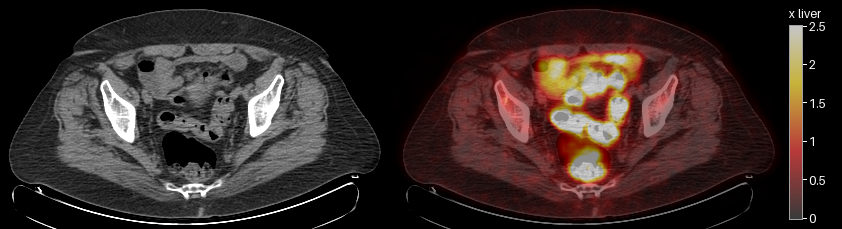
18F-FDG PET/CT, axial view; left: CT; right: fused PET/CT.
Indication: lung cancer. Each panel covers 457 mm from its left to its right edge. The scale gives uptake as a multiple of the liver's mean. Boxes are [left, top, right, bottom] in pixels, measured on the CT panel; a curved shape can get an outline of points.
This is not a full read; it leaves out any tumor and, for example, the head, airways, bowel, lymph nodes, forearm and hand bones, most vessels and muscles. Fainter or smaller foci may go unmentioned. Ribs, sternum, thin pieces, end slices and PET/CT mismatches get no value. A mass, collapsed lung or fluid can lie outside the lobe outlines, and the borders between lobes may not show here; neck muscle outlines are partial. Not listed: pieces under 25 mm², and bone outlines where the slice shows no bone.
Pelvis.
Left external iliac artery: [237, 86, 243, 92]. Right external iliac artery: [142, 89, 146, 95]. Left external iliac vein at [230, 89, 239, 98]. Right external iliac vein at [143, 94, 151, 103]. The left gluteus maximus is at [226, 126, 323, 193], mean uptake 0.3 times the liver's. The right gluteus maximus is at outline 64,132 89,141 141,169 163,188 165,195 162,198 150,197 67,162 59,152 59,142, mean uptake 0.3 times the liver's. Left gluteus medius, [274, 74, 322, 135], mean uptake 0.3 times the liver's. Right gluteus medius [58, 86, 94, 139]: mean uptake 0.4 times the liver's. The left gluteus minimus is at outline 289,74 296,77 292,102 280,125 270,130 282,103, mean uptake 0.3 times the liver's. Right gluteus minimus outline 89,80 95,83 100,108 110,124 112,133 99,124 88,106 86,84: mean uptake 0.4 times the liver's. Left iliopsoas outline 275,60 280,62 281,67 269,84 255,96 245,98 244,88: mean uptake 0.3 times the liver's. Right iliopsoas, [102, 70, 137, 105], mean uptake 0.4 times the liver's. Left ilium, [248, 75, 283, 135], mean uptake 0.5 times the liver's. Right ilium [100, 81, 134, 141]: mean uptake 0.7 times the liver's. Sacrum: [182, 184, 206, 197] and [165, 183, 177, 190] and [211, 180, 221, 188].
Further areas of uptake in the abdomen or pelvis: [157, 97, 233, 144], [171, 66, 229, 105], [176, 150, 209, 180], [155, 61, 169, 79], [211, 55, 233, 64] and [178, 74, 183, 81]; highest among them: peak above 2.5 times the liver's mean, the top of the scale.